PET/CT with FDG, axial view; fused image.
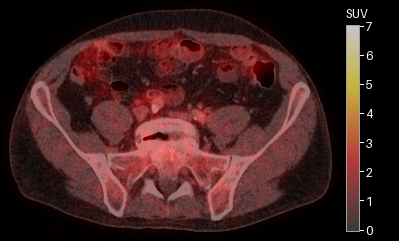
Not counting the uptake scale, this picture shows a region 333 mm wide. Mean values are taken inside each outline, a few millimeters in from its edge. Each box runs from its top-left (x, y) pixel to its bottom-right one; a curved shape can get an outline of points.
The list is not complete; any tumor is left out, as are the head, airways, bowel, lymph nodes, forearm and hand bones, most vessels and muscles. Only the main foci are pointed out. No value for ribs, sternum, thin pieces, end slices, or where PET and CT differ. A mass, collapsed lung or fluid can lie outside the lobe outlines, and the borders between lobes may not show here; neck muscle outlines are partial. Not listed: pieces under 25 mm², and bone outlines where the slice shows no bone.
Pelvic level.
Left iliac artery: (191, 109) to (205, 122). Right iliac artery at (150, 97) to (162, 111). Left iliac vein: (170, 111) to (192, 122). Right common iliac vein at (134, 106) to (147, 119). Left deep back muscles (174, 195) to (204, 218): SUVmean 0.8. The right deep back muscles are at (128, 192) to (162, 216), SUVmean 0.9. Left gluteus maximus (236, 183) to (279, 213): SUVmean 0.8. Right gluteus maximus, (63, 182) to (99, 205), SUVmean 0.7. The left gluteus medius is at outline (307, 106) (312, 108) (315, 124) (301, 156) (286, 170) (240, 193) (239, 185) (246, 172) (287, 134), SUVmean 1.0. The right gluteus medius is at outline (29, 108) (35, 109) (79, 161) (92, 169) (98, 178) (98, 190) (80, 184) (42, 153) (29, 125), SUVmean 0.9. Left psoas, (206, 106) to (247, 142), SUVmean 1.1. The left iliacus is at outline (285, 94) (287, 110) (281, 125) (261, 144) (242, 153) (234, 151) (233, 146) (245, 132) (270, 119), SUVmean 0.9. Right psoas (94, 102) to (130, 139): SUVmean 1.1. Right iliacus outline (56, 100) (67, 112) (68, 122) (74, 131) (98, 135) (105, 148) (97, 151) (82, 147) (60, 121) (54, 107): SUVmean 0.9. The left ilium is at outline (297, 82) (306, 83) (309, 94) (295, 119) (242, 171) (233, 189) (230, 210) (219, 219) (211, 218) (208, 191) (230, 168) (234, 155) (255, 154) (277, 133) (287, 116) (291, 91), SUVmean 1.5. The right ilium is at outline (40, 80) (48, 86) (53, 113) (68, 136) (83, 151) (104, 155) (105, 164) (124, 188) (127, 194) (121, 216) (110, 211) (103, 201) (102, 183) (91, 165) (34, 104) (31, 91), SUVmean 1.3. Sacrum (108, 137) to (229, 188) and (168, 183) to (190, 201) and (142, 182) to (162, 198): SUVmean 2.0. Vertebra, (137, 118) to (193, 136), SUVmean 1.7.